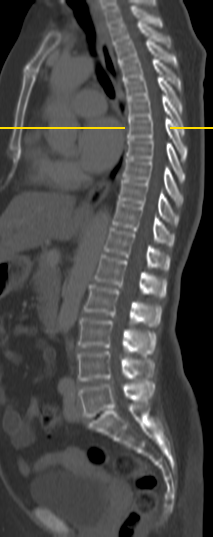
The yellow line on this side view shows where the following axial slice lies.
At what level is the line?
The line crosses the T7 vertebral body.
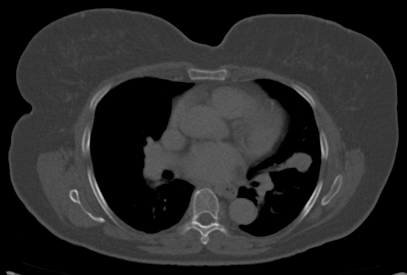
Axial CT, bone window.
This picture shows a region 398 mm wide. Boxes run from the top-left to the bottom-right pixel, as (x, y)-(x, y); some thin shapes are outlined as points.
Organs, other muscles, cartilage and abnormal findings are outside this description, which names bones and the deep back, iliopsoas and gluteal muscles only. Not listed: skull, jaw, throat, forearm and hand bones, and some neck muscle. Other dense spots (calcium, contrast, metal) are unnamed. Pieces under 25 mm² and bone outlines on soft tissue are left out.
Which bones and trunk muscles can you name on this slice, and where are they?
Anatomy:
- Part of T6: (201, 236)-(208, 243)
- T7 vertebra: (178, 188)-(229, 235)
- Left 5th rib: (292, 85)-(315, 107)
- Left 6th rib: (320, 133)-(327, 159)
- Left 7th rib: (299, 182)-(321, 221)
- Right 5th rib: (89, 87)-(110, 109)
- Right 6th rib: (82, 128)-(90, 155)
- Right 7th rib: (88, 171)-(117, 224)
- Sternum: (188, 68)-(224, 79)
- Left scapula: (322, 175)-(341, 204)
- Right scapula: (69, 189)-(103, 221)
- Left deep back muscles: (209, 233)-(244, 250)
- Right deep back muscles: (168, 231)-(199, 249)